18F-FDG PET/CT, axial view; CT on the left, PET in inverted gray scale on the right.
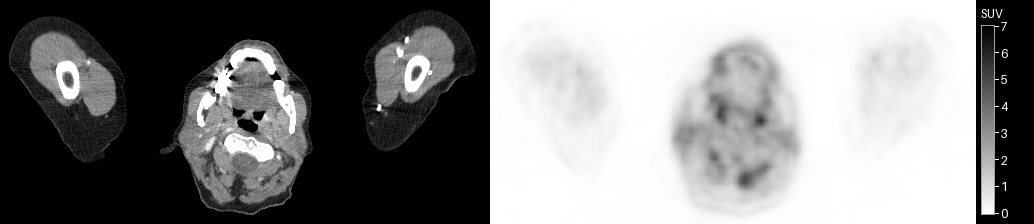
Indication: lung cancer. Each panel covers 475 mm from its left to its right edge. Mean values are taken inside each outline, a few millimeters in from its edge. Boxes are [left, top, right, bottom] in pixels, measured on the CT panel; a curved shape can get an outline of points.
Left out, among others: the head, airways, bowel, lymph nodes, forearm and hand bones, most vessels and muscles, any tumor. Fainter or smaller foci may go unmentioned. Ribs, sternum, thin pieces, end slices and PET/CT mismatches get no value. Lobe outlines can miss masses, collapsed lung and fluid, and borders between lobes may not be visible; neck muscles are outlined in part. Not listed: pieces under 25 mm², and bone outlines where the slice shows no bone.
Level of the upper cervical spine.
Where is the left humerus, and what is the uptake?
At [405, 54, 429, 91]; mean SUV 0.8.
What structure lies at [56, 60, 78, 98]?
Right humerus, mean SUV 0.8.
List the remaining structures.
Cervical vertebra: [226, 134, 272, 160]; mean SUV 2.1
Focal uptake at the level of the upper neck, right of the midline, in front of the spine, at [227, 102, 237, 121]: SUV up to 5.1 here. There is a focus of increased uptake at the level of the upper neck, near the midline, behind the spine (SUV up to 5.0 here), at [250, 173, 262, 185].